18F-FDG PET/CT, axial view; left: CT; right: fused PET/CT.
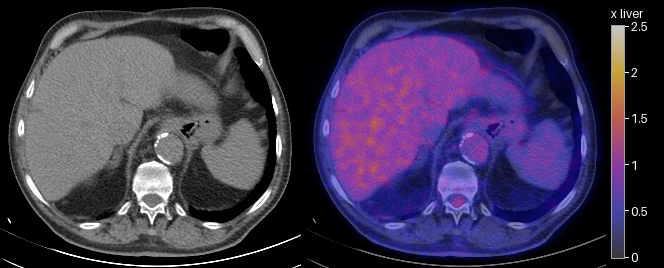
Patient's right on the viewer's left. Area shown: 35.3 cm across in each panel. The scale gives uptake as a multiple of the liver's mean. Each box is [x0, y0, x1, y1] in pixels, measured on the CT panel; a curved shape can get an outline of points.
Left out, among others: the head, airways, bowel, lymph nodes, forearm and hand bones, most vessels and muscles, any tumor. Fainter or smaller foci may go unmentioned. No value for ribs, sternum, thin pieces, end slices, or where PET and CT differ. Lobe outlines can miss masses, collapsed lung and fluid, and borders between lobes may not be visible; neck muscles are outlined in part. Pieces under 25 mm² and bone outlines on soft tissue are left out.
Level of the lung bases and upper abdomen.
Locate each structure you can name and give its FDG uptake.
Structures:
Right adrenal gland: [114, 152, 118, 157]
Liver: [26, 35, 186, 200]; here 1.0 times the whole liver's mean
Left lower lobe: outline 245,74 258,75 270,93 275,119 275,163 271,178 261,195 232,218 223,221 199,218 192,214 191,208 221,211 243,201 260,182 268,164 268,108 253,95
Left upper lobe: outline 237,50 244,50 248,53 250,59 261,71 266,84 263,82 259,86 263,82 258,74 244,74 240,58 236,54
Spleen: [201, 120, 261, 186]; mean uptake 0.7 times the liver's
Stomach: [173, 79, 220, 143]; mean uptake 0.7 times the liver's
Aorta: [154, 134, 182, 164]; mean uptake 0.8 times the liver's
Inferior vena cava: [112, 120, 135, 143]; mean uptake 0.7 times the liver's
Left deep back muscles: [157, 219, 215, 245]; mean uptake 0.4 times the liver's
Right deep back muscles: [94, 217, 146, 241]; mean uptake 0.4 times the liver's
Vertebra: [133, 175, 171, 223]
Right ribs: [27, 81, 33, 97] and [18, 120, 22, 135] and [26, 176, 45, 203] and [118, 202, 130, 214] and [79, 223, 98, 228]
Left ribs: [257, 61, 261, 66] and [272, 96, 277, 113] and [276, 136, 281, 156] and [250, 190, 270, 212] and [175, 205, 184, 215] and [203, 223, 220, 228]